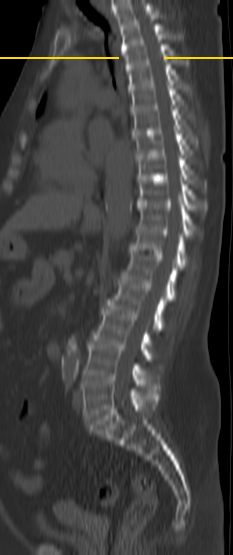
The yellow line on this side view shows where the following axial slice lies.
The slice is at T4.
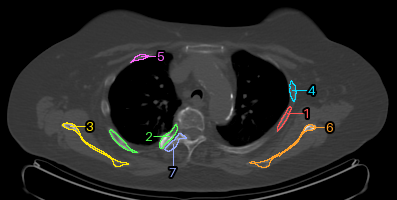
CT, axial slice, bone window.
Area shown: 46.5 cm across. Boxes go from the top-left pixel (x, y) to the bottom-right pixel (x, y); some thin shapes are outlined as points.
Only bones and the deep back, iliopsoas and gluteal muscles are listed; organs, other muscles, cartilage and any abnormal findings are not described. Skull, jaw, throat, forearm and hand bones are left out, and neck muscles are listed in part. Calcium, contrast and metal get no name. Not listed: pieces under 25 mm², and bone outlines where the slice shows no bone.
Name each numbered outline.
1: left rib
2: right rib
3: right scapula
4: left rib
5: right rib
6: left scapula
7: T5
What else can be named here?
T4: (179, 107) to (204, 130) and (179, 136) to (205, 160)
Sternum: (185, 44) to (223, 54)
Left paraspinal muscles: (195, 144) to (219, 159)
Right paraspinal muscles: (162, 146) to (186, 162)
Right ribs: (105, 76) to (114, 86) and (102, 101) to (108, 115)
Left ribs: (264, 54) to (277, 66) and outline (268, 134) (271, 135) (257, 147) (244, 153) (215, 149) (215, 145) (210, 139) (226, 147) (240, 148)